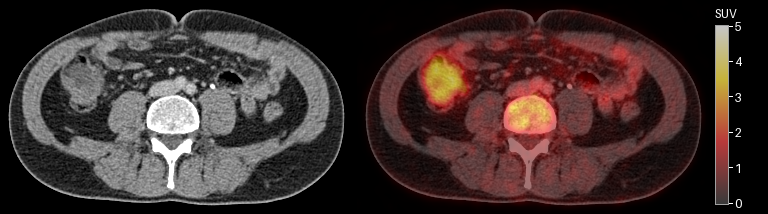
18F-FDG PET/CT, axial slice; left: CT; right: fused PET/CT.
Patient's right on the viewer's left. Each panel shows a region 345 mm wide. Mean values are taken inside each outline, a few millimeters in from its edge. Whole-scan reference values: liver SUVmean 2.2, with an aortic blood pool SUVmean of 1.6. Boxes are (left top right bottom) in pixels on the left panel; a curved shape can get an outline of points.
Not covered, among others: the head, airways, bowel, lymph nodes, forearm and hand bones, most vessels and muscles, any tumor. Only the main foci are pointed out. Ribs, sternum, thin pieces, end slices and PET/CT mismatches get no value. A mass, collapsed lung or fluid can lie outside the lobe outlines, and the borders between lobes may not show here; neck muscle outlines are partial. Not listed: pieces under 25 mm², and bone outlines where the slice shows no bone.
The slice passes through the abdomen.
The left common iliac artery is at (186 83 196 94). Right common iliac artery at (174 76 185 88). Left deep back muscles (178 150 245 195): SUVmean about 0.7. Right deep back muscles, (97 150 165 192), SUVmean about 0.6. The left psoas is at (201 90 234 132), SUVmean about 0.6. Right psoas, (111 92 145 134), SUVmean about 0.7. Vertebra, (147 96 199 132) and outline 152,139 167,150 176,150 181,144 190,141 190,151 181,152 174,161 171,188 167,186 169,164 162,152 152,149, SUVmean about 2.6.